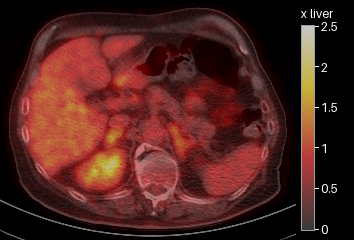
18F-FDG PET/CT, transverse slice; fused image.
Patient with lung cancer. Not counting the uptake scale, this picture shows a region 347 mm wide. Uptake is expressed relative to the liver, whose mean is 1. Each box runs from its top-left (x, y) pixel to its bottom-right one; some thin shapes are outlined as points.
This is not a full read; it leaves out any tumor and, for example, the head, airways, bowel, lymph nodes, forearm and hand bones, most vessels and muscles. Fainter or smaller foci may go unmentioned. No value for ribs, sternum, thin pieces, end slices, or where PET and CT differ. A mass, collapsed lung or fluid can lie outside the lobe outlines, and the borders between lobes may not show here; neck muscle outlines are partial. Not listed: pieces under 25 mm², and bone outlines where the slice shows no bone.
Abdominal level.
On this slice:
- Left adrenal: (174, 135) to (187, 149)
- Right adrenal: (106, 131) to (121, 141)
- Right kidney: (76, 149) to (127, 189); about 1.5 x liver
- Liver: (29, 35) to (143, 173) and (113, 59) to (141, 88); mean uptake on this slice 1.0 times the whole liver's mean
- Pancreas: outline (152, 86) (159, 86) (178, 101) (186, 116) (205, 118) (214, 126) (214, 135) (210, 138) (203, 136) (202, 139) (206, 141) (203, 141) (191, 131) (183, 130) (165, 105) (151, 97) (149, 87); about 0.6 x liver
- Spleen: (202, 144) to (258, 194); about 0.7 x liver
- Stomach with its contents: (131, 45) to (170, 85); about 0.4 x liver
- Aorta: (142, 122) to (164, 144); about 0.8 x liver
- IVC: (110, 114) to (129, 129); about 0.8 x liver
- Portal or splenic vein: (92, 98) to (132, 111)
- Left paraspinal muscles: (159, 202) to (213, 218); about 0.3 x liver
- Right paraspinal muscles: (97, 198) to (149, 213); about 0.4 x liver
- Vertebrae (parts of two levels): (136, 144) to (149, 154) and (136, 158) to (177, 206); about 0.7 x liver
- Right ribs: (21, 99) to (28, 114) and (22, 127) to (28, 142) and (36, 164) to (47, 178) and (69, 191) to (85, 201) and (107, 191) to (126, 198)
- Left ribs: (268, 120) to (273, 133) and (262, 147) to (267, 159) and (231, 185) to (247, 199) and (182, 195) to (212, 203)
On PET there is increased uptake at (105, 160) to (114, 170), in or next to the right kidney (up to 2.1 x liver).